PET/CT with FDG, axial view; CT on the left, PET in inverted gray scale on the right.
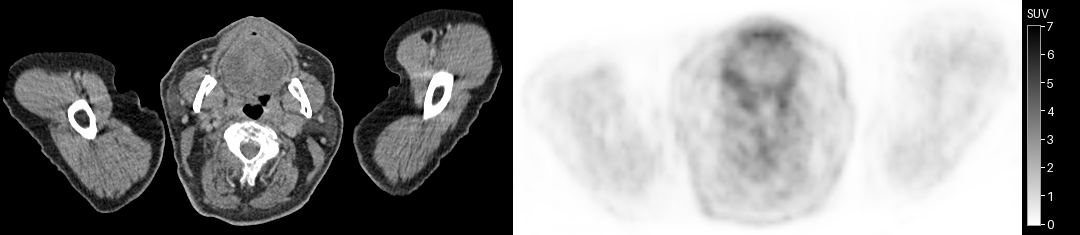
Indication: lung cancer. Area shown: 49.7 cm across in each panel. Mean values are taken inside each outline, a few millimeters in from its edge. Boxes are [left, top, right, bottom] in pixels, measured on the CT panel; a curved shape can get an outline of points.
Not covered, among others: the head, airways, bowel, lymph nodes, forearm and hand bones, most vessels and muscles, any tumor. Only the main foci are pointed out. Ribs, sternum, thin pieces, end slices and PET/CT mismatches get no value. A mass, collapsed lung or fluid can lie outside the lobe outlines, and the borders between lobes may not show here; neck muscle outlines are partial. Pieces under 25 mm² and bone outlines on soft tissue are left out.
Level of the upper cervical spine.
Left humerus [424, 69, 453, 118]: SUVmean 0.6. Right humerus, [68, 99, 95, 138], SUVmean 1.0. The cervical vertebra is at [224, 123, 277, 185], SUVmean 2.4.
There is a focus of increased uptake at the level of the upper neck, over 4 cm in front of the spine, near the midline (peak SUV 4.7 in this picture), at [238, 31, 269, 43].